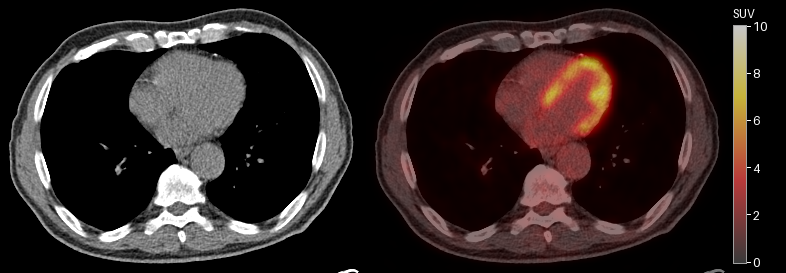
18F-FDG PET/CT, axial view; left: CT; right: fused PET/CT.
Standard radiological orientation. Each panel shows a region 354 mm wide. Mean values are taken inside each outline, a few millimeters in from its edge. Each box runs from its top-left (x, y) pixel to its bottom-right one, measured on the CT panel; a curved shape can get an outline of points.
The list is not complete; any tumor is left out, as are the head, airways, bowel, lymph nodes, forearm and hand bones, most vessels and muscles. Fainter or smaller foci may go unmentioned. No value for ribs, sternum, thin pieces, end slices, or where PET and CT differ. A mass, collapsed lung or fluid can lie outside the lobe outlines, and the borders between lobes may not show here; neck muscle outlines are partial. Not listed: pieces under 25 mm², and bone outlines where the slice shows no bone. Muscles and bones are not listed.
Chest.
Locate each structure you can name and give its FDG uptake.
On this slice:
- Lower lobe of the left lung: (207, 76) to (318, 221); mean SUV 0.4
- Lower lobe of the right lung: (41, 117) to (175, 229); mean SUV 0.4
- Middle lobe of the right lung: (42, 50) to (163, 124); mean SUV 0.4
- Upper lobe of the left lung: (201, 34) to (308, 118); mean SUV 0.4
- Heart muscle: outline (222, 59) (234, 60) (245, 70) (249, 90) (245, 106) (237, 118) (229, 126) (218, 129) (215, 123) (232, 109) (238, 95) (238, 79) (232, 70) (221, 67) (200, 89) (178, 97) (193, 77) (210, 63); mean SUV 5.1
- Left atrium: (156, 110) to (214, 146); mean SUV 2.0
- Right atrium: (125, 76) to (174, 127); mean SUV 1.6
- Left ventricle: (179, 68) to (237, 122); mean SUV 3.1
- Right ventricle: (153, 51) to (214, 99); mean SUV 1.9
- Aorta: (192, 143) to (224, 179); mean SUV 1.8